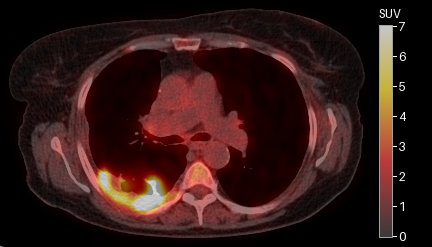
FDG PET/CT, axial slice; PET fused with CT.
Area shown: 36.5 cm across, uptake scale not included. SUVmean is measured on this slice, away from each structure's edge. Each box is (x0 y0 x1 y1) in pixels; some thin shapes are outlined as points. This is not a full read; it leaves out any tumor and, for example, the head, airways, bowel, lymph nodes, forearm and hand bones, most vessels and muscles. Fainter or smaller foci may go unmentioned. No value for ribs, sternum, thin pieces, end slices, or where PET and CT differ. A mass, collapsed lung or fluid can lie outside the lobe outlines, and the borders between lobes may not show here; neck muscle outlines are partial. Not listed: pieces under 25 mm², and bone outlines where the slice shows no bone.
Thoracic level.
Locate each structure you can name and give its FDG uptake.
Structures:
- Left lower lobe: (218 144 304 205); SUVmean about 0.5
- Right lower lobe: (154 146 186 186)
- Left upper lobe: (195 49 308 151); SUVmean about 0.5
- Right upper lobe: (86 50 171 176); SUVmean about 0.5
- Aorta: (160 75 188 106) and (203 141 230 168); SUVmean about 1.5
- Pulmonary artery: outline 200,73 213,76 216,84 214,100 219,114 247,136 247,143 242,148 224,142 200,120 182,131 152,132 155,124 167,120 186,105 191,97 192,84; SUVmean about 1.5
- Left deep back muscles: (204 204 234 225); SUVmean about 1.2
- Right deep back muscles: (164 206 194 223); SUVmean about 1.3
- Left scapula: (316 109 336 165)
- Right scapula: (51 137 89 191)
- Sternum: (173 38 199 49)
- Vertebrae (parts of two levels): (183 163 213 188) and (184 193 191 197) and (183 195 214 223); SUVmean about 3.1
- Right ribs: (78 78 91 109) and (78 146 100 192) and (148 189 182 213)
- Left ribs: (240 43 247 46) and (272 55 296 72) and (309 109 316 154) and (214 184 274 212)
Increased uptake in the chest, right of the midline, next to the right upper lobe covers (96 167 179 213) (peak over SUV 7, where the scale ends).